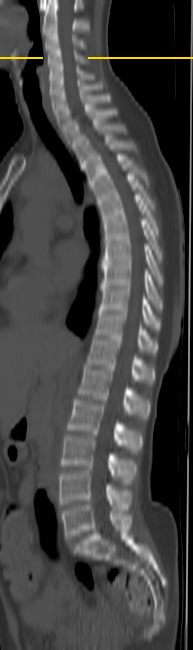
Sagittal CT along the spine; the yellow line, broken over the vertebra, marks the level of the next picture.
Level: C4.
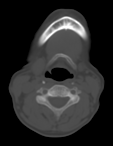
Axial CT, bone window.
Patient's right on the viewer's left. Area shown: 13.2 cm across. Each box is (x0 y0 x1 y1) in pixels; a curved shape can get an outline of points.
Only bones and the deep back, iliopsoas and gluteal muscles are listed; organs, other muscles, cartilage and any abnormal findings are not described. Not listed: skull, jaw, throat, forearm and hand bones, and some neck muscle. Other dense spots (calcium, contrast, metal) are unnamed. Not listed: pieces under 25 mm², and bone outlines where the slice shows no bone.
C4 vertebra at (36 85 79 118).